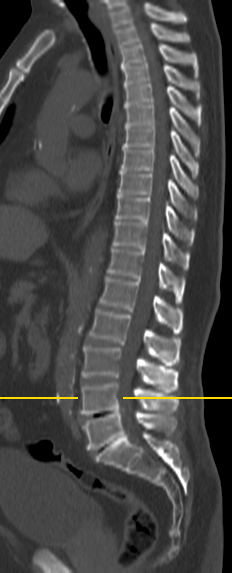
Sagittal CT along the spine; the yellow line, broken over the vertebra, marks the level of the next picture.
Level: L4.
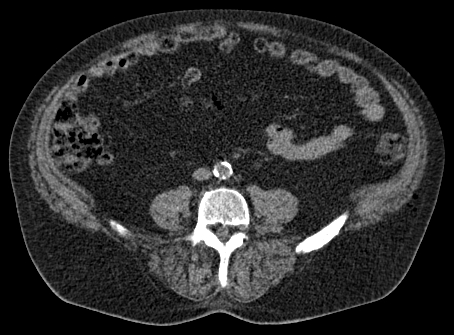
Axial CT, soft-tissue window.
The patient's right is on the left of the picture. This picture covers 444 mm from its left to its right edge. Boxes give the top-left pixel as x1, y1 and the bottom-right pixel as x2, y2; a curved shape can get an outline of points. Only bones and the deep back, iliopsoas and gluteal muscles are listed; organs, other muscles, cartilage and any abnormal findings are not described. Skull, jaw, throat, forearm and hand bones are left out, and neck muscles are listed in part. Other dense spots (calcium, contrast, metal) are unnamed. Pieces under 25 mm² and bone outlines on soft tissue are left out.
L4 vertebra at x1=189 y1=189 x2=248 y2=285. Left ilium: outline 346,212 345,221 337,234 325,244 311,251 296,252 296,247 304,239. The right ilium is at x1=108 y1=219 x2=131 y2=237. Left deep back muscles at x1=232 y1=245 x2=294 y2=298. Right deep back muscles at x1=150 y1=245 x2=217 y2=297. Left psoas at x1=250 y1=189 x2=295 y2=228. Right psoas: x1=153 y1=187 x2=191 y2=229.